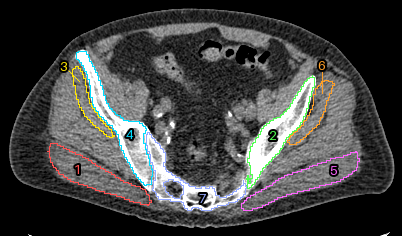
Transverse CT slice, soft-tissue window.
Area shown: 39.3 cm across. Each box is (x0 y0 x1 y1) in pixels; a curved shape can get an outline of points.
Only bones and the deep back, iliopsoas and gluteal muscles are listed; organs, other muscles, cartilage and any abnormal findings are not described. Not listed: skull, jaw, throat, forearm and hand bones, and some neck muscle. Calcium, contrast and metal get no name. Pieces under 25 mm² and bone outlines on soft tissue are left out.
Pelvic level.
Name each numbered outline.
1: right gluteus maximus
2: left ilium
3: right gluteus minimus
4: right ilium
5: left gluteus maximus
6: left gluteus minimus
7: sacrum
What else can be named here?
Left gluteus medius: outline 335,83 343,83 351,97 349,127 356,150 278,170 278,163 324,124
Right gluteus medius: (50 75 123 165)
Left iliopsoas: (255 63 311 119)
Right iliopsoas: (98 65 146 119)